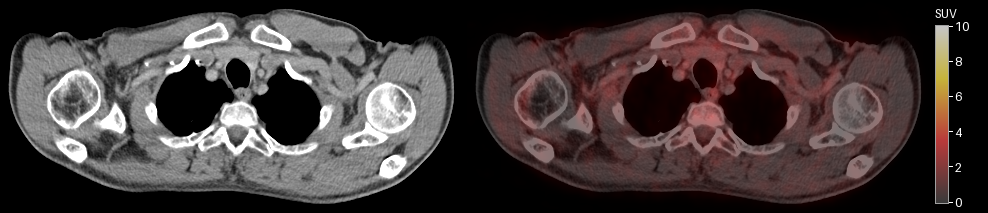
18F-FDG PET/CT, axial view; CT on the left, PET fused with CT on the right.
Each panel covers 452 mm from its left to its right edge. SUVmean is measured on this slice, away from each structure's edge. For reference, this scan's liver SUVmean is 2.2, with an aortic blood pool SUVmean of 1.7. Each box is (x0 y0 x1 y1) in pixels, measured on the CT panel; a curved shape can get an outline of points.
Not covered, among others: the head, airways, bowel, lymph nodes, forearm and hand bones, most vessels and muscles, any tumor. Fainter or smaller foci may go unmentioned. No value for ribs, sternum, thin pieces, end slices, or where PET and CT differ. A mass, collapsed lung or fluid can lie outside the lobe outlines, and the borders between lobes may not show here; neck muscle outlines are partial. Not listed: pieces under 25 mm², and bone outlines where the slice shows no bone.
The slice passes through the thoracic inlet.
Left upper lobe, (254 71 318 144), SUVmean about 0.3, well below the liver. The right upper lobe is at (157 63 232 135), SUVmean about 0.4, well below the liver. Left thyroid lobe, (237 48 259 75), SUVmean about 1.7, below the liver. Right thyroid lobe: (222 47 236 62). Left deep back muscles (239 150 270 176): SUVmean about 0.9. Right deep back muscles (199 147 229 172): SUVmean about 0.7. The left clavicle is at (252 26 292 52), SUVmean about 1.2. Right clavicle (181 23 227 50): SUVmean about 1.4. Left humerus, (365 82 415 135), SUVmean about 0.4. Right humerus, (47 70 100 129), SUVmean about 0.6. Left scapula (343 122 387 148) and (380 155 406 177): SUVmean about 0.5. Right scapula (56 136 86 161) and (94 103 124 132): SUVmean about 0.8. Vertebrae (parts of two levels) (221 102 256 126) and outline 219,128 224,128 234,148 240,147 253,130 272,153 265,155 250,146 234,153 223,141 202,150 199,147 202,140 213,136: SUVmean about 1.6. Right ribs: (167 52 189 73) and (145 103 156 122) and outline 212,126 215,126 195,144 174,147 160,139 160,137 167,139 186,137 194,133 202,135. The left ribs are at (284 58 311 84) and (319 107 332 129) and outline 260,129 285,147 310,144 316,144 316,146 301,153 279,152 271,147 260,133.